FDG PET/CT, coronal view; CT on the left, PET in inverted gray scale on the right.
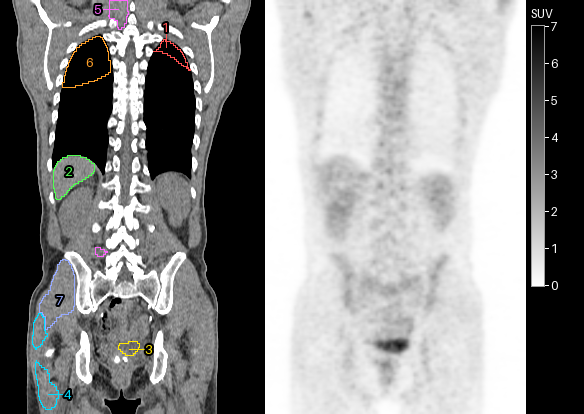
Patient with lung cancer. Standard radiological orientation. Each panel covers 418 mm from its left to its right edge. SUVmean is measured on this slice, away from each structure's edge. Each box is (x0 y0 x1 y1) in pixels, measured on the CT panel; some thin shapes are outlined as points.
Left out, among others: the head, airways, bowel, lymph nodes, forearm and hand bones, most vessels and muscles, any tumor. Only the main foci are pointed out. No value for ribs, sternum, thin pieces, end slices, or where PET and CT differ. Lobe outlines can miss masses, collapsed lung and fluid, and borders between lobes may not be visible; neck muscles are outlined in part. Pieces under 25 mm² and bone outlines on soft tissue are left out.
The plane lies in the back part of the trunk.
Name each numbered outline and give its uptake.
1: left upper lobe
2: liver, SUVmean about 1.8
3: urinary bladder, peak SUV 6.5 in this picture
4: right gluteus maximus, SUVmean about 0.7
5: right deep back muscles, SUVmean about 1.3
6: right upper lobe, SUVmean about 0.5, well below the liver
7: right gluteus medius, SUVmean about 0.7
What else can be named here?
Left kidney: (158 174 188 222); SUVmean about 2.2, above the liver
Right kidney: (60 187 91 233); SUVmean about 2.4, above the liver
Left lower lobe: (144 52 194 177); SUVmean about 0.6, well below the liver
Right lower lobe: (52 73 112 171); SUVmean about 0.4, well below the liver
Left deep back muscles: (136 0 155 31) and (135 230 149 254); SUVmean about 1.6
Left gluteus maximus: (179 369 206 407) and (189 303 212 349); SUVmean about 0.7
Left gluteus medius: (174 260 203 331); SUVmean about 0.9
Left ilium: (155 253 184 314); SUVmean about 2.0
Left hip bone: (150 332 166 383); SUVmean about 1.3
Right ilium: (64 251 93 314); SUVmean about 2.0
Right hip bone: (75 332 90 383); SUVmean about 1.4
Sacrum: (89 270 160 306); SUVmean about 2.0
Right femur: (46 350 52 355)
Left scapula: outline 213,15 217,15 217,21 209,36 212,52 212,81 209,89 205,91 204,88 211,74 208,37 203,29 193,27 193,24 194,22 195,24 206,24 and (220 0 230 3); SUVmean about 1.0
Right scapula: outline 31,0 39,0 41,8 44,9 51,22 70,22 67,27 65,25 64,27 63,25 61,27 53,27 50,32 46,56 47,74 52,82 50,89 48,89 44,74 45,49 49,32 45,22 40,18 37,6; SUVmean about 1.7
Vertebrae (parts of 17 levels): (130 2 133 10) and (128 15 135 23) and (109 19 115 27) and (148 22 151 29) and (123 26 138 35) and (111 32 128 46) and (134 34 151 48) and (117 45 125 55) and (136 47 142 57) and (117 62 125 76) and (133 64 137 76) and (117 77 127 91) and (129 79 137 91) and (117 94 137 106) and (117 107 125 119) and (131 107 137 119) and (116 122 122 132) and (132 124 137 134) and (114 139 119 149) and (132 139 135 151) and (112 155 119 169) and (132 157 139 171) and (101 174 119 194) and (130 176 149 194) and outline 113,195 116,205 121,206 123,210 125,206 131,205 135,197 142,206 149,206 149,211 147,213 146,211 133,209 131,212 131,229 128,228 125,217 122,214 119,217 118,226 114,228 113,208 99,207 98,205 100,200 107,202 and (106 217 111 228) and (134 219 138 228) and (92 223 98 231) and (149 225 153 229) and (110 227 133 248) and (106 240 109 246) and (109 245 137 265) and (106 257 109 265) and (138 257 143 265) and (109 262 121 273) and (126 262 139 273); SUVmean about 1.8
Right ribs: outline 98,21 104,21 105,25 102,25 101,27 94,27 93,29 85,31 82,35 79,35 81,30 85,26 88,26 92,22 and (103 34 110 40) and (67 43 75 51) and (109 45 116 53) and (112 58 118 68) and (60 60 66 68) and (114 73 118 83) and (56 75 61 85) and (113 88 117 98) and (54 94 59 104) and (112 103 117 113) and (52 111 56 123) and (108 118 116 126) and (50 133 54 143) and (109 137 113 145) and (48 157 50 169) and (105 163 111 171) and (50 191 53 201)
Left ribs: outline 158,24 171,26 180,34 181,38 180,36 175,35 171,31 166,31 165,29 158,29 and (152 34 161 42) and (183 47 192 57) and (144 47 151 55) and (139 60 146 70) and (191 64 196 74) and (138 73 143 87) and (194 81 199 93) and (138 88 141 98) and (196 97 201 110) and (138 105 142 113) and (195 114 199 128) and (138 120 144 128) and (193 135 198 149) and (138 139 144 147) and (191 157 196 169) and (142 167 148 175) and (191 187 194 198)